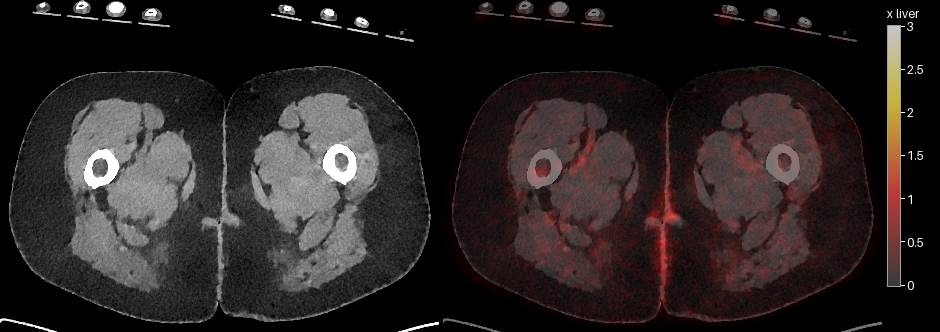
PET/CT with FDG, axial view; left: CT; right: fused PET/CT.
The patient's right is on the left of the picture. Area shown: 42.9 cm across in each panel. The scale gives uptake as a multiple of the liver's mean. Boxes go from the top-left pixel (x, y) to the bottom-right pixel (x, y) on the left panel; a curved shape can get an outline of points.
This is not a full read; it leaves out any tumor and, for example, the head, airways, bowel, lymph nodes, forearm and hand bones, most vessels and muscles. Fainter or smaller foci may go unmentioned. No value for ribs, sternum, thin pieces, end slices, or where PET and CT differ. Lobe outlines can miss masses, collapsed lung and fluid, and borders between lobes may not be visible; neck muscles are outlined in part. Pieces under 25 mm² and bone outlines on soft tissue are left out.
Level of the upper thighs, below the pelvic bones.
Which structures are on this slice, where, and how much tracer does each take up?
On this slice:
Left gluteus maximus: (287, 209) to (360, 288); mean uptake 0.2 times the liver's
Right gluteus maximus: (76, 208) to (154, 287); mean uptake 0.2 times the liver's
Left femur: (322, 142) to (356, 184); mean uptake 0.2 times the liver's
Right femur: (84, 148) to (118, 187); mean uptake 0.3 times the liver's